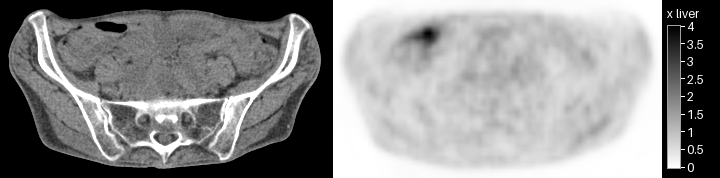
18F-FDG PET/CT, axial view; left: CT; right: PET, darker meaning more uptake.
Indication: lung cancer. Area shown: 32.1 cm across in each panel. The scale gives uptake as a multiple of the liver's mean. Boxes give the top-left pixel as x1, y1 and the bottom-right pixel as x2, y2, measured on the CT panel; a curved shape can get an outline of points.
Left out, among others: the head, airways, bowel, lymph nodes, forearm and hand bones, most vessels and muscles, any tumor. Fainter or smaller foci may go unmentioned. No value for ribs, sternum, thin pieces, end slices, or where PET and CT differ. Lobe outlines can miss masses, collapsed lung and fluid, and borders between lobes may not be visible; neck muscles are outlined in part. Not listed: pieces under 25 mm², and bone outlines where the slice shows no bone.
Pelvis.
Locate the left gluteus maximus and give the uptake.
At x1=239 y1=116 x2=278 y2=147; mean uptake 1.3 times the liver's.
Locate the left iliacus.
Outline 285,37 283,61 278,69 258,86 243,92 234,92 237,83 261,76 274,66 284,46.
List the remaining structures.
Right iliopsoas: x1=65 y1=57 x2=119 y2=92; mean uptake 0.8 times the liver's
Right gluteus minimus: outline 30,33 35,43 36,59 55,82 43,78 31,64 26,44 26,37
Left deep back muscles: x1=171 y1=150 x2=204 y2=166; mean uptake 0.6 times the liver's
Right gluteus medius: outline 17,59 24,60 37,76 72,103 86,122 86,132 66,124 48,107 20,75; mean uptake 0.7 times the liver's
Right iliac artery: x1=118 y1=60 x2=124 y2=69
Left iliac vein: x1=202 y1=77 x2=216 y2=88
Right ilium: outline 34,13 44,16 53,58 65,78 101,102 99,106 106,114 107,130 121,148 115,159 108,159 97,146 73,94 40,64 36,30 30,21; mean uptake 0.8 times the liver's
Left gluteus medius: outline 307,56 313,65 309,78 266,118 244,127 245,117 254,102 277,83 292,76; mean uptake 0.9 times the liver's
Right iliac vein: x1=109 y1=81 x2=122 y2=89
Sacrum: x1=102 y1=99 x2=226 y2=159; mean uptake 0.9 times the liver's
Right deep back muscles: x1=128 y1=148 x2=158 y2=166; mean uptake 0.8 times the liver's
Left ilium: outline 291,14 303,17 309,25 299,39 295,64 286,75 270,82 256,94 239,123 232,153 226,159 220,159 210,145 222,129 227,99 256,90 279,69 287,52; mean uptake 0.8 times the liver's
Left psoas: x1=210 y1=57 x2=233 y2=84; mean uptake 0.6 times the liver's
Right gluteus maximus: outline 51,117 68,130 89,139 95,147 95,155 83,152 60,138 51,126; mean uptake 0.9 times the liver's
There is also increased uptake at x1=74 y1=26 x2=107 y2=48 (peak above 4 times the liver's mean, the top of the scale), outside the named organs.